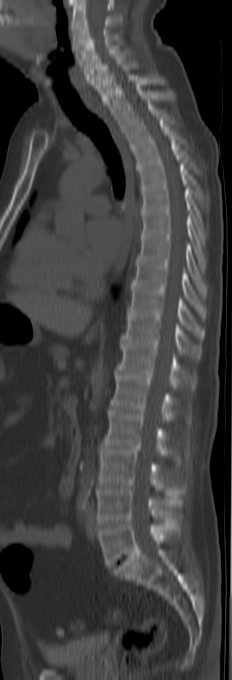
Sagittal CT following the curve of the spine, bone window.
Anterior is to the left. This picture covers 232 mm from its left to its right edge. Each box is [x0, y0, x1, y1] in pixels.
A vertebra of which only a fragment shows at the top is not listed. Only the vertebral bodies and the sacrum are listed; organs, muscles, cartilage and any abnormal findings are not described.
The vertebral bodies shown are:
- C2: [71, 0, 87, 29] (only partly shown)
- C3: [73, 30, 90, 45]
- C4: [76, 45, 95, 61]
- C5: [84, 60, 100, 74]
- C6: [93, 68, 108, 84]
- C7: [98, 80, 116, 96]
- T1: [109, 94, 125, 110]
- T2: [117, 110, 137, 126]
- T3: [127, 125, 148, 145]
- T4: [136, 144, 158, 166]
- T5: [141, 165, 164, 189]
- T6: [143, 190, 169, 209]
- T7: [144, 215, 169, 234]
- T8: [141, 238, 169, 260]
- T9: [136, 265, 168, 289]
- T10: [130, 290, 163, 314]
- T11: [124, 319, 160, 344]
- T12: [118, 349, 155, 374]
- L1: [111, 375, 148, 409]
- L2: [105, 414, 142, 444]
- L3: [100, 450, 136, 484]
- L4: [97, 490, 131, 519]
- L5: [98, 525, 135, 564]
- Sacrum and coccyx: [115, 545, 203, 669]